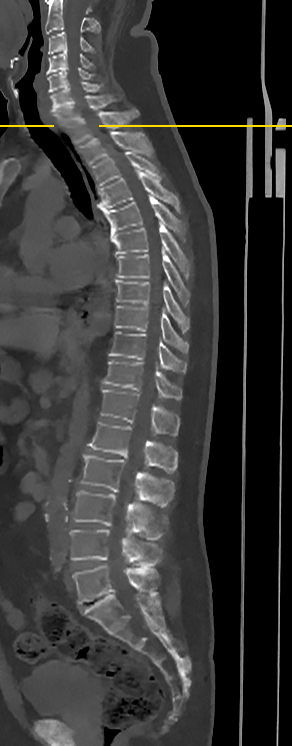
The yellow line on this side view shows where the following axial slice lies.
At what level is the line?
The slice is at T1.
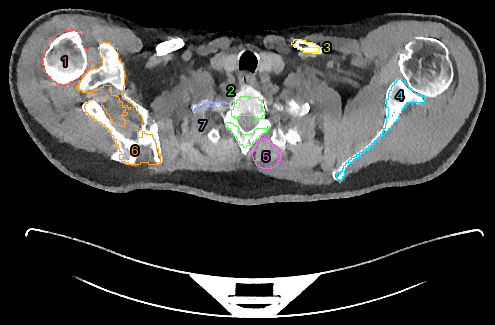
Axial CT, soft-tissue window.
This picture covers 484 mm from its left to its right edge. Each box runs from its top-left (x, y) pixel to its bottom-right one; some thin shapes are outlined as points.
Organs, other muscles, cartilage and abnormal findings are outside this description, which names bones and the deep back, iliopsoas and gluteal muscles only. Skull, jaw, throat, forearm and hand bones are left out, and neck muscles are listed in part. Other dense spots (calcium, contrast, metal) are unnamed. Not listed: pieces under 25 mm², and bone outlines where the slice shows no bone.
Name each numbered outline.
1: right humerus
2: T1 vertebra
3: left clavicle
4: left scapula
5: left deep back muscles
6: right scapula
7: right 1st rib
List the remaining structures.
Part of T2: (207, 126) to (223, 144) and (268, 131) to (284, 147) and (257, 122) to (269, 127)
Left 1st rib: (265, 101) to (308, 114)
Left 2nd rib: (283, 130) to (303, 142)
Right clavicle: (159, 37) to (187, 53)
Left humerus: (399, 36) to (453, 96)
Right deep back muscles: (207, 134) to (238, 163)